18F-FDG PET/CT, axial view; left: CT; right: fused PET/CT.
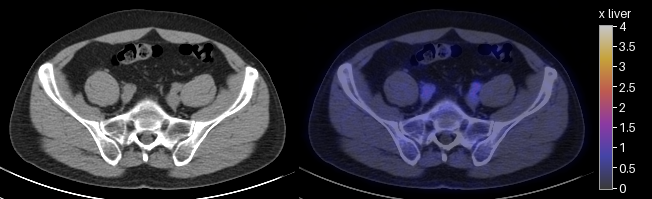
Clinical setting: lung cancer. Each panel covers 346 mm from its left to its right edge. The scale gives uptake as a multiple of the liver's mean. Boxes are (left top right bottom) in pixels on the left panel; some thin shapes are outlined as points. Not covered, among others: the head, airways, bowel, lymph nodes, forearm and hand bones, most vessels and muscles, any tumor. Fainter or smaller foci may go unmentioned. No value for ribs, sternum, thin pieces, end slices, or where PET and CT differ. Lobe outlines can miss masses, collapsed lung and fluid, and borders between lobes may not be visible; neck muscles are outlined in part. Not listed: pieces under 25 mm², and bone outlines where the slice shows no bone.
The slice passes through the pelvis.
Left iliac artery: (173 83 181 90). The right iliac artery is at (124 84 133 89). Left iliac vein: (166 93 179 107). The right iliac vein is at (121 90 132 102). Left deep back muscles (150 149 170 167): mean uptake 0.4 times the liver's. Right deep back muscles, (122 146 140 166), mean uptake 0.4 times the liver's. Left gluteus maximus (185 147 248 174): mean uptake 0.2 times the liver's. Right gluteus maximus, (41 140 106 174), mean uptake 0.2 times the liver's. Left gluteus medius outline 260,90 264,91 267,100 266,120 262,129 247,139 200,152 200,146 210,133 245,112 254,103: mean uptake 0.2 times the liver's. Right gluteus medius (30 89 95 150): mean uptake 0.3 times the liver's. Left iliopsoas (179 72 244 119): mean uptake 0.3 times the liver's. Right psoas, (86 73 118 104), mean uptake 0.4 times the liver's. Right iliacus, outline 59,77 74,96 98,111 97,118 85,117 65,101 57,86, mean uptake 0.3 times the liver's. Left ilium outline 248,67 257,72 248,101 206,133 187,163 175,164 173,153 179,143 192,135 195,123 213,120 236,102 242,93: mean uptake 0.4 times the liver's. Right ilium, outline 47,63 51,64 55,86 64,101 84,119 98,123 99,130 114,141 120,152 115,164 103,158 90,131 47,94 38,74 40,67, mean uptake 0.5 times the liver's. Sacrum (100 101 193 160): mean uptake 0.5 times the liver's.